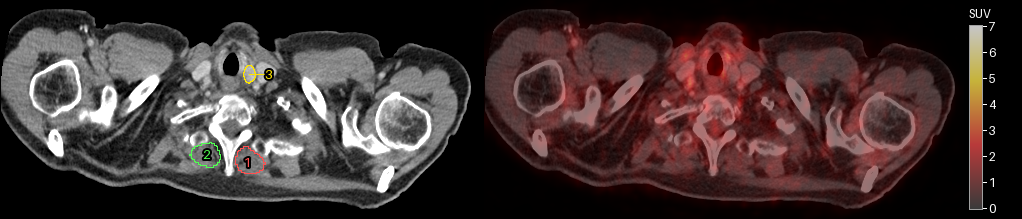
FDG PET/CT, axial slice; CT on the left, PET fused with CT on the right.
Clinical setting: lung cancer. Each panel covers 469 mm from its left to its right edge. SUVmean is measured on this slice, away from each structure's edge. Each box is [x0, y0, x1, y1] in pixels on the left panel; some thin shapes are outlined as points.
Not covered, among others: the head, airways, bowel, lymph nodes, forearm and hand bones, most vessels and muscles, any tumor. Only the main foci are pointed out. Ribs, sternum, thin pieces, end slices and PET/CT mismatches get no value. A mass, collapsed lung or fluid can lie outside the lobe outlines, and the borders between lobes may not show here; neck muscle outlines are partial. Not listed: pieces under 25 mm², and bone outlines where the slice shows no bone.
The slice passes through the thoracic inlet.
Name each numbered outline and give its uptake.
1: left paraspinal muscles, mean SUV 1.0
2: right paraspinal muscles, mean SUV 1.1
3: left lobe of the thyroid
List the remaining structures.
Left clavicle: [301, 77, 326, 118]; mean SUV 0.6
Right clavicle: [127, 74, 159, 111]; mean SUV 0.9
Left humerus: [375, 92, 430, 150]; mean SUV 0.5
Right humerus: [30, 59, 81, 116]; mean SUV 0.5
Left scapula: [341, 111, 390, 153] and [378, 166, 393, 191]; mean SUV 0.7
Right scapula: [73, 89, 117, 128] and [47, 129, 63, 156]; mean SUV 0.8
Vertebrae (parts of three levels): [220, 96, 240, 102] and outline 238,103 245,103 248,108 250,121 247,124 241,124 236,118 216,123 228,139 236,139 240,134 248,137 234,151 231,159 233,172 228,175 224,172 223,148 209,126 221,106 and [191, 131, 207, 144] and [241, 131, 250, 136] and [252, 140, 268, 155]; mean SUV 1.2
Right rib: [177, 101, 182, 106] and outline 216,103 218,104 216,112 204,110 180,122 174,122 171,119 179,116 186,109 202,108
Left ribs: [278, 98, 289, 108] and [292, 120, 310, 133] and [266, 140, 302, 153]